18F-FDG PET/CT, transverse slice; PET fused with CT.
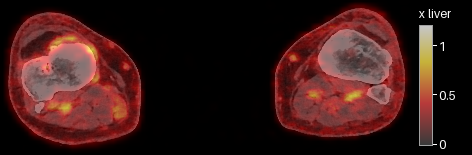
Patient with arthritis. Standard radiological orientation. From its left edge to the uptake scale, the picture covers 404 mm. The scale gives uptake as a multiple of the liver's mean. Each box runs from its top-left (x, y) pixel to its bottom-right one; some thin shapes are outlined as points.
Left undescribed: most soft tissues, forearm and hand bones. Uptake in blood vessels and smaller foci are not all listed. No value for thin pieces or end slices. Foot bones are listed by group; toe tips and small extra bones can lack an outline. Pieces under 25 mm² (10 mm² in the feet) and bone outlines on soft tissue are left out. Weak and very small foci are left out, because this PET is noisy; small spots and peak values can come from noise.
At or near the knees.
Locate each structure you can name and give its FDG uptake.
[{"structure": "left fibula", "location": "(367, 83) to (391, 102)", "uptake": "mean uptake 0.2 times the liver's"}, {"structure": "right fibula", "location": "(34, 100) to (45, 112)"}, {"structure": "left tibia", "location": "(318, 28) to (392, 84)", "uptake": "mean uptake 0.1 times the liver's"}, {"structure": "right tibia", "location": "(21, 39) to (96, 101)", "uptake": "mean uptake 0.1 times the liver's"}]